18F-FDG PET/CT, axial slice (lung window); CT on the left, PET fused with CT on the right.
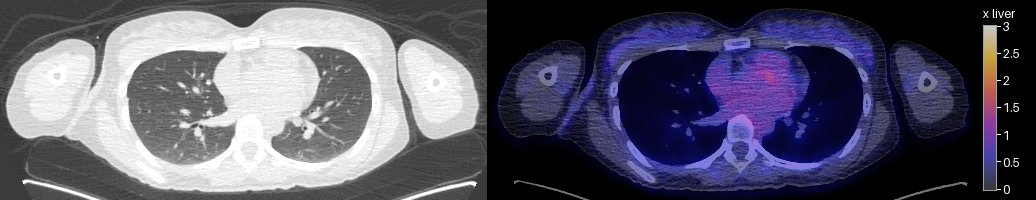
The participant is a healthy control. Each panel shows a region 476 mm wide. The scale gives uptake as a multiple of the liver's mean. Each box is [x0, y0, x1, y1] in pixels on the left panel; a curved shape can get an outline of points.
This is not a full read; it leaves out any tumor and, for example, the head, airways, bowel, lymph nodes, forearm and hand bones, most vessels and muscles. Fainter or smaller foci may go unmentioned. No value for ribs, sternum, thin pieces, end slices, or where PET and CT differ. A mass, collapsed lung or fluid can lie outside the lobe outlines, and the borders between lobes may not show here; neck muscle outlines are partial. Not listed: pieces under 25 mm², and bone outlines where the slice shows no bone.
The slice passes through the chest.
On this slice:
Left lower lobe: [272, 80, 371, 162]; mean uptake 0.3 times the liver's
Right lower lobe: [129, 99, 234, 165]; mean uptake 0.3 times the liver's
Right middle lobe: [127, 49, 223, 108]; mean uptake 0.2 times the liver's
Left upper lobe: [299, 46, 369, 102]; mean uptake 0.2 times the liver's
Myocardium: [274, 66, 308, 96]; mean uptake 0.8 times the liver's
Left atrium: [232, 87, 296, 114]; mean uptake 0.9 times the liver's
Right atrium: [214, 57, 241, 96]; mean uptake 0.8 times the liver's
Left ventricle: [271, 73, 293, 89]
Right ventricle: [260, 50, 297, 68]; mean uptake 0.9 times the liver's
Aorta: [242, 66, 269, 93] and [264, 115, 283, 134]; mean uptake 0.8 times the liver's
Left deep back muscles: [254, 163, 288, 179]; mean uptake 0.5 times the liver's
Right deep back muscles: [215, 163, 244, 179]; mean uptake 0.4 times the liver's
Left humerus: [427, 71, 445, 92]; mean uptake 0.2 times the liver's
Right humerus: [47, 66, 66, 85]; mean uptake 0.2 times the liver's
Right scapula: [137, 161, 163, 181]
Sternum: [233, 38, 259, 49]
Vertebrae (parts of two levels): [246, 115, 259, 123] and [237, 118, 245, 128] and [254, 141, 265, 159] and [234, 146, 244, 159] and [271, 158, 279, 165] and [237, 160, 259, 171]
Right ribs: [168, 46, 196, 51] and [128, 60, 139, 72] and [120, 83, 127, 96] and [121, 106, 128, 128] and [195, 140, 235, 168] and [137, 141, 157, 165]
Left ribs: [297, 43, 311, 46] and [343, 47, 361, 57] and [368, 67, 374, 80] and [372, 93, 379, 114] and [349, 129, 368, 156] and outline 265,142 287,159 300,163 328,163 328,165 321,168 298,168 280,164 265,150